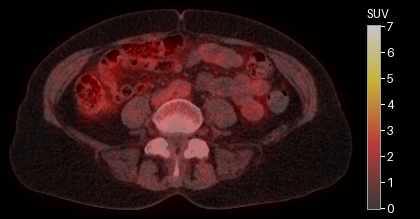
[18F]FDG PET/CT, axial slice; PET fused with CT.
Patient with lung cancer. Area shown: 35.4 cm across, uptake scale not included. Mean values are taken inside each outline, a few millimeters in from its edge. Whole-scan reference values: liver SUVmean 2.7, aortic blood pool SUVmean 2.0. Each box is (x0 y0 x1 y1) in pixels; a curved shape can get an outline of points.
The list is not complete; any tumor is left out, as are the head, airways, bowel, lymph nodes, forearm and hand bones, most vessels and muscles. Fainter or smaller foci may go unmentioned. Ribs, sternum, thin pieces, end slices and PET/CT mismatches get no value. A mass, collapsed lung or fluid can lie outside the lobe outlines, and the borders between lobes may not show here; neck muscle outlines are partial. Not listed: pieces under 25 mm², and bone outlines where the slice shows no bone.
Abdominal level.
Left common iliac artery at (180 86 189 95). Right common iliac artery at (168 81 179 92). The left paraspinal muscles are at (183 152 245 188), mean SUV 0.8. Right paraspinal muscles, (106 150 170 188), mean SUV 0.8. Left psoas muscle (205 98 235 126): mean SUV 0.9. Right psoas muscle (123 96 149 129): mean SUV 1.1. Vertebrae (parts of two levels), (153 99 202 132) and (145 138 165 152) and (190 139 209 155) and (153 144 169 155) and (185 146 202 157), mean SUV 1.7.